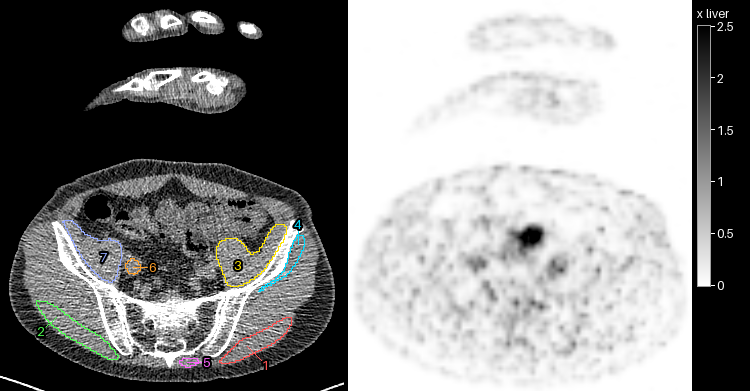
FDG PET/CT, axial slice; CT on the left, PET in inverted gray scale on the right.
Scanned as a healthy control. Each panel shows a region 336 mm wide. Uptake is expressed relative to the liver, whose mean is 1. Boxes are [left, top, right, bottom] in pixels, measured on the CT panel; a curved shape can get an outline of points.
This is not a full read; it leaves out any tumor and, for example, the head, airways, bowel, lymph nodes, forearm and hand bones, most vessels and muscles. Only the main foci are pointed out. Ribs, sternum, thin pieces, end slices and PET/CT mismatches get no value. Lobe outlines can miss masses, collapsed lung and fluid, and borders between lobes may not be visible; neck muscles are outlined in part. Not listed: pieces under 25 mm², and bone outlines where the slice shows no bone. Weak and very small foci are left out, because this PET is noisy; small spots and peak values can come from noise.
The slice passes through the pelvis.
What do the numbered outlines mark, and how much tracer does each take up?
1: left gluteus maximus, mean uptake 0.3 times the liver's
2: right gluteus maximus, mean uptake 0.2 times the liver's
3: left iliopsoas, mean uptake 0.3 times the liver's
4: left gluteus minimus
5: left deep back muscles
6: right iliac vein
7: right iliopsoas, mean uptake 0.3 times the liver's
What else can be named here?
Left iliac artery: [208, 252, 217, 265]
Right iliac artery: [124, 251, 130, 260]
Left iliac vein: [199, 263, 217, 279]
Right deep back muscles: [138, 355, 163, 367]
Left gluteus medius: outline 307,244 311,244 315,251 311,291 294,307 272,314 254,328 239,334 239,321 251,301 265,287 277,283 293,270; mean uptake 0.2 times the liver's
Right gluteus medius: outline 28,235 35,235 40,241 50,270 95,308 100,317 97,327 58,303 31,296 25,283 24,244; mean uptake 0.3 times the liver's
Right gluteus minimus: outline 42,227 49,229 61,262 89,287 89,296 51,270 42,251 39,236; mean uptake 0.2 times the liver's
Left ilium: outline 292,220 303,230 292,240 280,273 247,295 226,347 217,356 207,356 208,344 224,302 222,294 244,286 267,268 284,242; mean uptake 0.5 times the liver's
Right ilium: outline 53,221 61,224 87,268 115,287 129,344 126,354 111,343 98,298 90,284 74,274 59,257; mean uptake 0.4 times the liver's
Sacrum: [118, 294, 223, 365]; mean uptake 0.3 times the liver's
There is also increased uptake at [170, 228, 193, 245] (peak over 2.5 x liver, where the scale ends), outside the named organs.